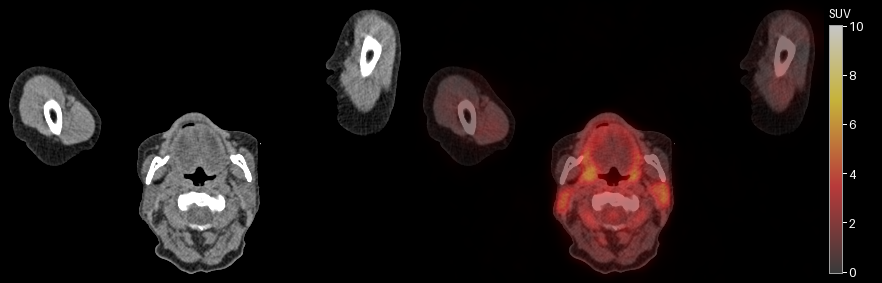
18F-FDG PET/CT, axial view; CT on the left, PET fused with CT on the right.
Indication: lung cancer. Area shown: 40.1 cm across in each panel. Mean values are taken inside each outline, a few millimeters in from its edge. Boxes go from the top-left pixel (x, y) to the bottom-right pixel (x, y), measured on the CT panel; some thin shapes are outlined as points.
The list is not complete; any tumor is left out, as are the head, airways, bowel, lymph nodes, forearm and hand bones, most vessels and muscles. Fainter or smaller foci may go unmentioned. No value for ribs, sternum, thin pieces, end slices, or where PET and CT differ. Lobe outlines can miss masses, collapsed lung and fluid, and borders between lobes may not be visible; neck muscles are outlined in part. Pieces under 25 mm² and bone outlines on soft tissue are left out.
Level of the upper cervical spine.
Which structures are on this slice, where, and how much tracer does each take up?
| Structure | Location | Uptake |
|---|---|---|
| left humerus | (360, 37) to (380, 78) | SUVmean 1.0 |
| right humerus | (44, 100) to (61, 135) | SUVmean 0.8 |
| cervical vertebrae (parts of two levels) | (185, 193) to (218, 209) and (179, 194) to (186, 209) and (216, 196) to (224, 209) and (190, 225) to (206, 229) | - |
Focal uptake at the level of the upper neck, right of the midline, in front of the spine, at (165, 143) to (185, 183): peak SUV 5.6 in this picture. A focus of increased uptake lies at the level of the upper neck, left of the midline, in front of the spine, at (210, 151) to (226, 183); peak SUV 5.3 in this picture. Focal uptake at the level of the upper neck, far left of the midline, at (237, 182) to (254, 205): peak SUV 5.1 in this picture. There is a focus of increased uptake at the level of the upper neck, far right of the midline (peak SUV 4.6 in this picture), at (144, 190) to (158, 210).